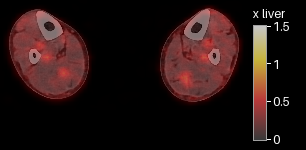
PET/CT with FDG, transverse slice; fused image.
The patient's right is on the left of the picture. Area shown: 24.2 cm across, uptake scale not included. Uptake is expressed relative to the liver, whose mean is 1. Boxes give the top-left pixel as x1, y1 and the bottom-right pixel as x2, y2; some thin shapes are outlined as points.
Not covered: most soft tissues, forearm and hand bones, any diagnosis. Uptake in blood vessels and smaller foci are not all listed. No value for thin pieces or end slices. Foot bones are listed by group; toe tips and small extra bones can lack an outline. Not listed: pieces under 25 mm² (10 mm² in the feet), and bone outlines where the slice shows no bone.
The slice passes through the lower legs.
[{"structure": "left fibula", "location": "x1=208 y1=48 x2=220 y2=64"}, {"structure": "right fibula", "location": "x1=29 y1=48 x2=40 y2=64"}, {"structure": "left tibia", "location": "x1=184 y1=8 x2=211 y2=41", "uptake": "mean uptake 0.1 times the liver's"}, {"structure": "right tibia", "location": "x1=36 y1=10 x2=62 y2=40", "uptake": "mean uptake 0.1 times the liver's"}]